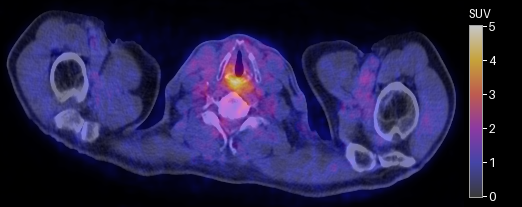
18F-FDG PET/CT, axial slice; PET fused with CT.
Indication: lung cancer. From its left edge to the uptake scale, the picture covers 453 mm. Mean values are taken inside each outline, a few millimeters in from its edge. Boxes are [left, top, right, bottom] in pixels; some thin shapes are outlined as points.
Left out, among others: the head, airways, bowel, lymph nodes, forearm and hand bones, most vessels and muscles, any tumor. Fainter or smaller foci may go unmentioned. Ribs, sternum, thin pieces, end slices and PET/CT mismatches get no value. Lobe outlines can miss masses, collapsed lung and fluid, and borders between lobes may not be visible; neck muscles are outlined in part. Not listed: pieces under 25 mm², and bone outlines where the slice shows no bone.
Lower neck.
Right lobe of the thyroid at [209, 75, 214, 83]. Left paraspinal muscles (part), [237, 132, 263, 159], mean SUV 1.0. Right paraspinal muscles (part) [189, 128, 217, 151]: mean SUV 1.1. The left clavicle is at [344, 142, 374, 171], mean SUV 0.6. Right clavicle at [81, 122, 100, 141]. The left humerus is at [373, 82, 419, 141], mean SUV 0.4. Right humerus, [50, 53, 88, 103], mean SUV 0.3. Left scapula [379, 151, 414, 167]: mean SUV 0.5. Right scapula, [53, 108, 83, 132], mean SUV 0.6. Cervical vertebrae (parts of two levels), [203, 92, 248, 118] and [201, 111, 217, 121] and [241, 116, 267, 127] and [204, 120, 236, 153], mean SUV 1.8.
There is a focus of increased uptake in the lower neck, near the midline, in front of the spine (SUV up to 4.7 here), at [227, 75, 246, 89].